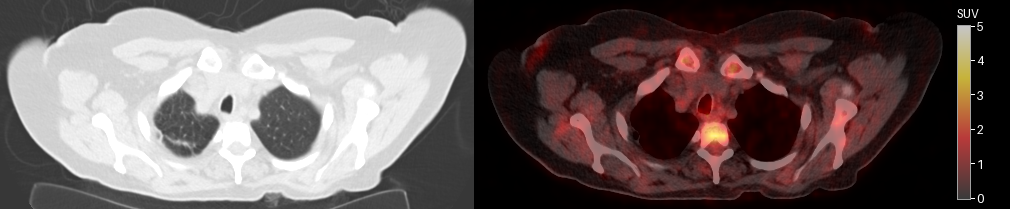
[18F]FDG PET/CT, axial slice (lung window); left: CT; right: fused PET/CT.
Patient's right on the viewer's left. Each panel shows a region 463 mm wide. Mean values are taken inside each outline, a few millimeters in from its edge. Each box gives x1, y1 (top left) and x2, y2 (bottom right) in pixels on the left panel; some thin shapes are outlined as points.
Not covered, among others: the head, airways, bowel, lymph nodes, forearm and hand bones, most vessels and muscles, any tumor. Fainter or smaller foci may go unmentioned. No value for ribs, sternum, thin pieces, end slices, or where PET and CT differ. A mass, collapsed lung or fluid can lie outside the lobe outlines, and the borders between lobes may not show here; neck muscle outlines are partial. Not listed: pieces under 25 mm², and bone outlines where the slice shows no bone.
The slice passes through the thoracic inlet.
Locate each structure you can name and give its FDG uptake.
[{"structure": "left upper lobe", "location": "x1=250 y1=86 x2=320 y2=159", "uptake": "SUVmean about 0.4"}, {"structure": "right upper lobe", "location": "x1=153 y1=89 x2=219 y2=156", "uptake": "SUVmean about 0.4"}, {"structure": "left thyroid lobe", "location": "x1=232 y1=77 x2=249 y2=96"}, {"structure": "right thyroid lobe", "location": "x1=214 y1=76 x2=231 y2=91"}, {"structure": "left deep back muscles", "location": "x1=243 y1=160 x2=268 y2=180", "uptake": "SUVmean about 0.5"}, {"structure": "right deep back muscles", "location": "x1=203 y1=158 x2=233 y2=180", "uptake": "SUVmean about 0.7"}, {"structure": "left clavicle", "location": "x1=242 y1=56 x2=274 y2=77", "uptake": "SUVmean about 1.7"}, {"structure": "right clavicle", "location": "x1=197 y1=49 x2=222 y2=71", "uptake": "SUVmean about 1.9"}, {"structure": "left humerus", "location": "x1=362 y1=83 x2=374 y2=98"}, {"structure": "left scapula", "location": "outline 359,99 370,99 378,107 378,112 365,127 367,144 363,163 355,167 356,148 350,144 331,166 321,172 317,182 317,174 343,142", "uptake": "SUVmean about 1.2"}, {"structure": "right scapula", "location": "outline 98,113 108,117 119,141 138,148 155,165 126,154 122,159 126,163 124,172 117,170 106,133 92,122", "uptake": "SUVmean about 0.8"}, {"structure": "vertebra", "location": "x1=223 y1=123 x2=249 y2=146 and outline 221,149 237,157 247,151 254,151 253,156 240,164 240,182 235,180 234,166 220,153", "uptake": "SUVmean about 3.1"}, {"structure": "right ribs", "location": "x1=160 y1=69 x2=189 y2=96 and x1=140 y1=114 x2=149 y2=140 and x1=215 y1=133 x2=220 y2=140"}, {"structure": "left ribs", "location": "x1=284 y1=80 x2=308 y2=96 and x1=323 y1=106 x2=331 y2=129 and x1=273 y1=154 x2=316 y2=169"}]